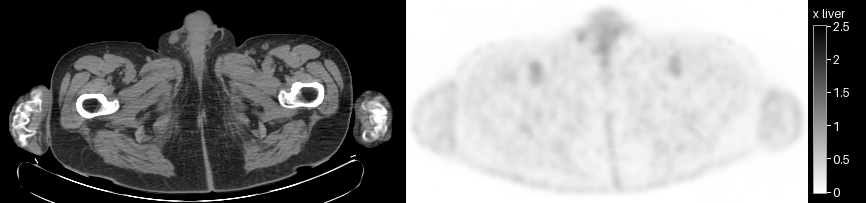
FDG PET/CT, axial slice; CT on the left, PET in inverted gray scale on the right.
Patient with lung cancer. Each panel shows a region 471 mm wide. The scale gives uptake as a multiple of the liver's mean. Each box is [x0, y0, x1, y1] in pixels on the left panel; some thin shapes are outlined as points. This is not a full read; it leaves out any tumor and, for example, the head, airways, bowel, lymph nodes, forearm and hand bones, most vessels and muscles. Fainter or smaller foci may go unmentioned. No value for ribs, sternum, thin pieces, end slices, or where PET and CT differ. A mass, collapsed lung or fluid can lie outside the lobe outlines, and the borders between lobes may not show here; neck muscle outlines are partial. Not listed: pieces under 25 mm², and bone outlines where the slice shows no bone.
Upper thighs.
On this slice:
- Left gluteus maximus: [246, 122, 308, 168]; mean uptake 0.3 times the liver's
- Right gluteus maximus: [90, 132, 171, 174]; mean uptake 0.3 times the liver's
- Left femur: [279, 82, 324, 107]; mean uptake 0.2 times the liver's
- Right femur: [76, 93, 118, 118]; mean uptake 0.2 times the liver's